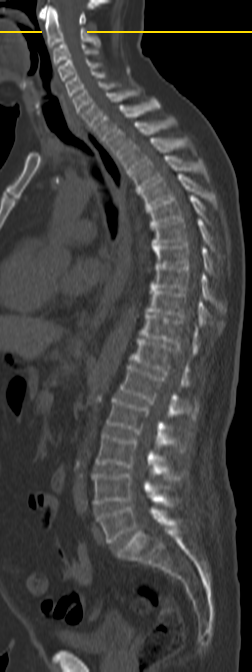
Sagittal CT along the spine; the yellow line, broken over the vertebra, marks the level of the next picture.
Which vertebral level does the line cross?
The line crosses the C2 vertebral body.
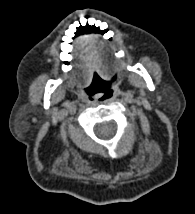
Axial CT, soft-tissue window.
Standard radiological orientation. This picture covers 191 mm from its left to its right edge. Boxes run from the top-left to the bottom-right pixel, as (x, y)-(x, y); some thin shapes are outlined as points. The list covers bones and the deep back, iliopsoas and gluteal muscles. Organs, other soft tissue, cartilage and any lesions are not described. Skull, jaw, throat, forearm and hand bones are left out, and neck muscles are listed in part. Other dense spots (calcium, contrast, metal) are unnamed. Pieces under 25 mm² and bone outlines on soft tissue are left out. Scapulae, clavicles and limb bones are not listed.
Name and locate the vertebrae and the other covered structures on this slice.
Labeled structures:
C2: (79, 104)-(125, 157)